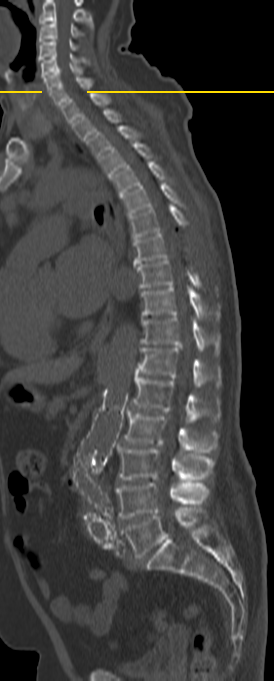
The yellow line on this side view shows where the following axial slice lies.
The line runs through the body of C7.
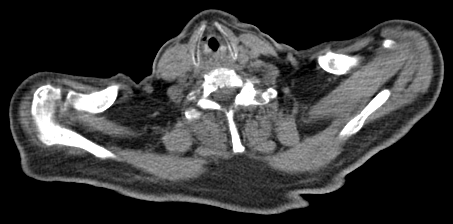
Axial CT, soft-tissue window.
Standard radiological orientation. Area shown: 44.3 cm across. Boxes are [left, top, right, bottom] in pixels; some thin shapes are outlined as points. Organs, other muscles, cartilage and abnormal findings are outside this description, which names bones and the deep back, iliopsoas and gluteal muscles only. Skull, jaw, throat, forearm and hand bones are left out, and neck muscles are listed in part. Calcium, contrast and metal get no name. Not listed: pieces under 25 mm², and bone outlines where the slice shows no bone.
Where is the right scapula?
Outline 44,86 59,92 64,107 59,122 115,157 101,157 79,146 46,142 32,112 35,93.
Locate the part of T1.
At [242, 89, 268, 103] and [228, 113, 244, 151] and [186, 109, 199, 117].
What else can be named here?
C7 vertebra: [199, 70, 242, 108] and [235, 78, 258, 103] and [188, 90, 199, 99]
Right deep back muscles (part): [195, 115, 225, 151]
Left clavicle: [318, 53, 358, 73]
Left deep back muscles (part): [242, 112, 268, 148]
Left scapula: outline 385,89 391,91 387,98 353,133 343,136 343,129 and [382, 40, 401, 63]
Right clavicle: [65, 85, 117, 114]
Left 1st rib: [267, 89, 276, 96]